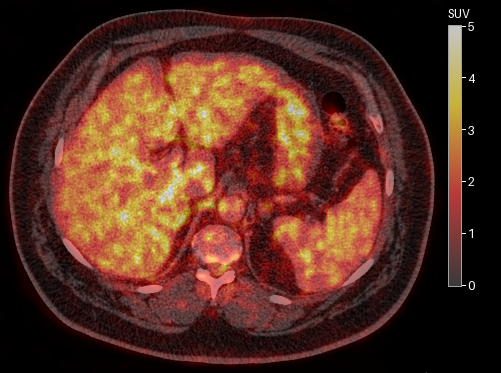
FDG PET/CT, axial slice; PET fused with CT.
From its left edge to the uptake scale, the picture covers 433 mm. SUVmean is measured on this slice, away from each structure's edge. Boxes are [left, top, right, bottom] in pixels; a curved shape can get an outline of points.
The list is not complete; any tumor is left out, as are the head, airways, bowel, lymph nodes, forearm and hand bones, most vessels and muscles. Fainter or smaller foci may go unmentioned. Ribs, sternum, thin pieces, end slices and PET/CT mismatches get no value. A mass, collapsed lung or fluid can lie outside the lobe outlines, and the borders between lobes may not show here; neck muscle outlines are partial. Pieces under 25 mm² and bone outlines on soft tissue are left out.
The slice passes through the abdomen.
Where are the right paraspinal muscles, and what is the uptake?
At [133, 280, 208, 322]; mean SUV 0.8.
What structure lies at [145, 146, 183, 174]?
Portal or splenic vein, mean SUV 1.9.
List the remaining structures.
IVC: [182, 174, 212, 196]; mean SUV 2.0
Stomach with its contents: [269, 84, 323, 191]; mean SUV 2.7; in or next to it: peak above the display maximum of SUV 5
Aorta: [218, 195, 244, 222]; mean SUV 2.2
Left adrenal: [259, 204, 269, 217]
Spleen: [273, 170, 380, 291]; mean SUV 2.4
Left ribs: [370, 113, 381, 133] and [386, 172, 392, 196] and [342, 260, 371, 285] and [270, 295, 289, 303]
Right ribs: [55, 140, 63, 166] and [64, 240, 91, 268] and [139, 286, 161, 293]
Vertebra: [196, 250, 238, 263] and outline 198,274 206,274 212,278 220,278 224,275 234,275 234,277 229,282 221,283 213,296 212,286 206,280 199,279 196,276
Liver: [56, 52, 292, 277]; mean SUV 2.7
Right adrenal: [179, 203, 188, 222]
Left paraspinal muscles: [219, 284, 289, 328]; mean SUV 0.9